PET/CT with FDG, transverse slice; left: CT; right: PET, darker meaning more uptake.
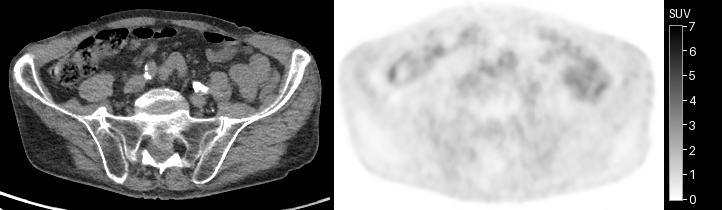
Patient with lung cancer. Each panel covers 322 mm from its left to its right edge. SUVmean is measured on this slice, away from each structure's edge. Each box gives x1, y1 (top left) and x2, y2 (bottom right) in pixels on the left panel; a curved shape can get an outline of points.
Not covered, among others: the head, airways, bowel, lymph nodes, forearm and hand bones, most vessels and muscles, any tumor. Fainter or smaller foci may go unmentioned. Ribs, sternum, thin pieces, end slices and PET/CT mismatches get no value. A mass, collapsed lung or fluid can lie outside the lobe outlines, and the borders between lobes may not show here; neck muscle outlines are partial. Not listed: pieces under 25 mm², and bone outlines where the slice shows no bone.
Pelvis.
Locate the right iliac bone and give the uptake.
Outline 27,53 32,56 41,89 54,104 80,116 103,110 101,121 119,144 126,164 126,176 122,182 108,176 98,146 81,121 45,104 22,88 15,76 15,65; mean SUV 1.3.
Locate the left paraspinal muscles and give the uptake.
At x1=164 y1=169 x2=189 y2=189; mean SUV 0.9.
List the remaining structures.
Right iliac artery: x1=145 y1=62 x2=155 y2=78
Right iliac vein: x1=124 y1=75 x2=143 y2=93; mean SUV 1.9
Left gluteus maximus: outline 276,146 284,150 271,165 230,182 215,184 229,169; mean SUV 0.8
Left iliac artery: x1=194 y1=83 x2=209 y2=93
Left gluteus medius: outline 308,82 313,83 316,94 303,122 286,136 261,144 241,160 227,164 227,156 242,134 284,112; mean SUV 0.8
Right paraspinal muscles: x1=128 y1=167 x2=153 y2=188; mean SUV 0.8
Left iliopsoas muscle: outline 214,74 223,74 229,82 228,103 255,106 283,83 283,89 265,109 231,116 222,110 221,103 209,90 208,81; mean SUV 0.8
Right gluteus maximus: x1=67 y1=148 x2=100 y2=177; mean SUV 0.8
Right gluteus medius: outline 24,94 79,126 92,139 94,154 85,152 50,128 25,102; mean SUV 0.8
Vertebra: x1=136 y1=89 x2=180 y2=105
Left iliac vein: x1=190 y1=94 x2=206 y2=106
Right iliopsoas muscle: x1=61 y1=74 x2=113 y2=113; mean SUV 0.8
Sacrum: x1=101 y1=109 x2=223 y2=172; mean SUV 1.2
Left iliac bone: outline 296,49 305,52 309,61 290,97 277,110 244,126 215,174 205,182 194,182 202,153 222,130 224,118 250,117 279,98 290,75; mean SUV 1.3